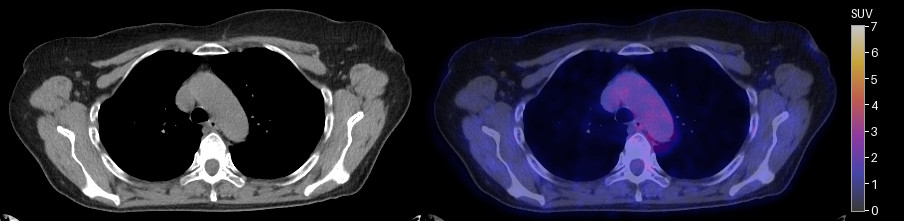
PET/CT with FDG, transverse slice; CT on the left, PET fused with CT on the right.
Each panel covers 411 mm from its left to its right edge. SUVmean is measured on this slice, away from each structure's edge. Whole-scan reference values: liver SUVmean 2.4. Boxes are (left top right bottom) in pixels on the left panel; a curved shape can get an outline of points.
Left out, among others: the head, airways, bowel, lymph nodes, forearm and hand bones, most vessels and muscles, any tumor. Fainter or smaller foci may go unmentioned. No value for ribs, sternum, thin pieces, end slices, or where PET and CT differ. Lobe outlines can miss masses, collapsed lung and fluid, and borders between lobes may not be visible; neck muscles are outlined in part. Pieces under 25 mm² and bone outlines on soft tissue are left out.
Thoracic level.
On this slice:
Left lower lobe: (231 153 307 178); SUVmean 0.5, well below the liver
Left upper lobe: (211 48 324 156); SUVmean 0.4, well below the liver
Right upper lobe: (99 51 201 180); SUVmean 0.5, well below the liver
Aorta: (193 73 247 141); SUVmean 2.0, below the liver
Left deep back muscles: (217 182 246 199); SUVmean 1.3
Right deep back muscles: (176 181 207 199); SUVmean 1.2
Left scapula: outline 358,111 363,114 351,129 351,141 343,161 348,178 342,182 328,179 305,193 305,188 322,179 339,159 348,140 348,119; SUVmean 1.2
Right scapula: outline 59,126 73,133 75,156 102,189 118,197 118,202 100,195 90,196 83,191 85,175 71,153 70,140 58,131
Sternum: (194 43 226 54)
Vertebrae (parts of two levels): (200 133 225 155) and outline 201,154 222,156 224,167 241,179 243,184 237,186 224,178 213,182 198,178 182,184 181,179 200,166 and (210 191 215 200); SUVmean 1.6
Right ribs: (125 50 156 76) and (90 104 99 122) and (90 128 98 148) and (191 153 198 169) and (102 156 127 181)
Left ribs: (267 46 297 67) and (322 89 331 105) and (324 115 332 139) and (226 154 234 170) and (280 156 317 185)